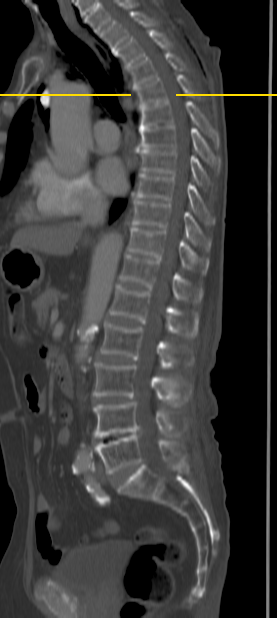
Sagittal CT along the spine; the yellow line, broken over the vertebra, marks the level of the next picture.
Level: T5.
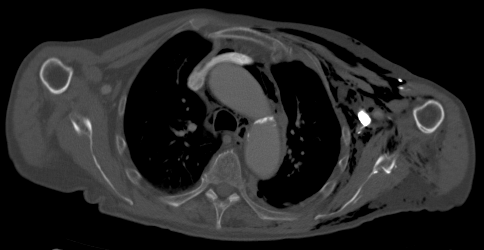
CT, axial slice, bone window.
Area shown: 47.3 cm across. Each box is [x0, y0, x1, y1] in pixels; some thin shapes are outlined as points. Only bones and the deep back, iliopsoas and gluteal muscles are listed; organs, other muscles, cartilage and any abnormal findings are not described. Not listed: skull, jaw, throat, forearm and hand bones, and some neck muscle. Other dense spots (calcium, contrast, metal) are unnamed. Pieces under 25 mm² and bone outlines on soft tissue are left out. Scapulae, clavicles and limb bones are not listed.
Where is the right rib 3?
At [118, 96, 125, 115].
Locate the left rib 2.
At [311, 57, 328, 87].
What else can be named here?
Right paraspinal muscles: [183, 204, 214, 223]
Right rib 4: [117, 136, 125, 153]
Sternum: [216, 26, 271, 42]
Left rib 5: [320, 182, 334, 197]
Left paraspinal muscles: [224, 207, 256, 226]
Right rib 5: [126, 168, 140, 184]
Left rib 3: [341, 127, 350, 144]
Right rib 6: outline 205,173 206,188 185,202 174,206 161,200 167,196 177,196 194,190 200,185
Left rib 6: outline 242,186 247,196 263,209 291,214 294,218 281,220 260,217 241,196
Left rib 4: [338, 156, 348, 170]
Part of T6: [206, 190, 216, 198] and [229, 193, 239, 200]
T5: [206, 150, 242, 187] and [212, 199, 239, 227]